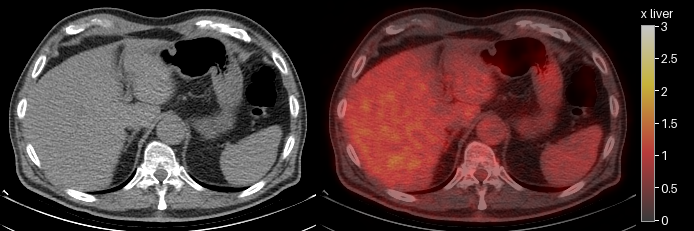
18F-FDG PET/CT, axial view; left: CT; right: fused PET/CT.
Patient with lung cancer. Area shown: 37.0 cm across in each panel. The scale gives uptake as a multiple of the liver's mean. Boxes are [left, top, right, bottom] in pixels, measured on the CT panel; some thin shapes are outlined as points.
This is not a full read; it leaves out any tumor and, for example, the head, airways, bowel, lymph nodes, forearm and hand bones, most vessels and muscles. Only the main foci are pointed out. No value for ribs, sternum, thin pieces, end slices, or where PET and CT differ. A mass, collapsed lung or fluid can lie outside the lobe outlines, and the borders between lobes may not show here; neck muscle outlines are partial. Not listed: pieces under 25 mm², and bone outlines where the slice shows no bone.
Abdominal level.
| Structure | Location | Uptake |
|---|---|---|
| right adrenal | [125, 131, 136, 150] | - |
| liver | [26, 40, 174, 190] | mean uptake on this slice 1.0 times the whole liver's mean |
| lower lobe of the left lung | [196, 180, 240, 191] | - |
| lower lobe of the right lung | [104, 177, 131, 191] | - |
| spleen | [219, 125, 281, 185] | about 0.7 x liver |
| stomach with its contents | [158, 37, 243, 138] | about 0.5 x liver |
| aorta | [156, 118, 184, 144] | about 0.8 x liver |
| IVC | [128, 119, 144, 130] | - |
| portal or splenic vein | [125, 91, 131, 100] | - |
| left paraspinal muscles | [166, 188, 217, 208] | about 0.3 x liver |
| right paraspinal muscles | [110, 189, 157, 208] | about 0.3 x liver |
| vertebrae (parts of two levels) | [137, 142, 183, 189] and [158, 191, 165, 209] | about 0.8 x liver |
| right ribs | [32, 56, 44, 77] and [18, 99, 25, 117] and [27, 145, 39, 165] and [125, 168, 143, 189] and [68, 190, 94, 201] | - |
| left ribs | [273, 53, 286, 72] and [290, 97, 297, 115] and [283, 137, 293, 156] and [178, 167, 203, 190] and [240, 182, 263, 196] | - |